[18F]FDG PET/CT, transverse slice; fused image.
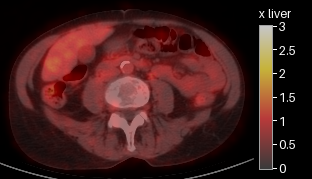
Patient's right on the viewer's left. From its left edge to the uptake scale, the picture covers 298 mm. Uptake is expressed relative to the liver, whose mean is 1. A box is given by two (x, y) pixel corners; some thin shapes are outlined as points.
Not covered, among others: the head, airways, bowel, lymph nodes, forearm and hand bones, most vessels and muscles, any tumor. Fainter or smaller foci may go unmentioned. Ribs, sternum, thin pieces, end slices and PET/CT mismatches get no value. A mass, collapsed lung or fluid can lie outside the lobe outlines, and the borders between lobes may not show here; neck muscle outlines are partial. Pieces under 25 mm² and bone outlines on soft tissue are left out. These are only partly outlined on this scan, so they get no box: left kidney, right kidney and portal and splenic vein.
The slice passes through the abdomen.
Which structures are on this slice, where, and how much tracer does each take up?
Structures:
- Gallbladder: (77, 45)-(94, 62); mean uptake 0.9 times the liver's
- Liver: (41, 28)-(112, 81); here 1.1 times the whole liver's mean
- Aorta: (121, 61)-(133, 72)
- Inferior vena cava: (102, 65)-(119, 80)
- Left deep back muscles: (137, 123)-(182, 156); mean uptake 0.4 times the liver's
- Right deep back muscles: (77, 125)-(124, 158); mean uptake 0.5 times the liver's
- Left psoas: (151, 80)-(172, 112); mean uptake 0.5 times the liver's
- Right psoas: (83, 78)-(102, 112); mean uptake 0.6 times the liver's
- Vertebrae (parts of two levels): (106, 77)-(148, 107) and (142, 113)-(147, 119) and (108, 114)-(117, 126) and outline (137, 116) (142, 119) (142, 123) (134, 130) (134, 149) (129, 150) (124, 130) (113, 123) (119, 118) (129, 126)